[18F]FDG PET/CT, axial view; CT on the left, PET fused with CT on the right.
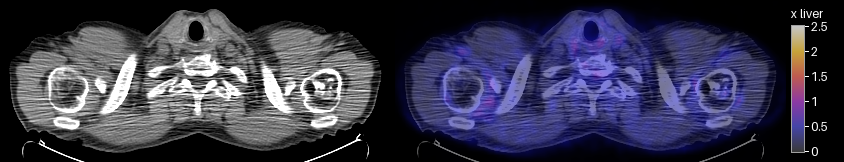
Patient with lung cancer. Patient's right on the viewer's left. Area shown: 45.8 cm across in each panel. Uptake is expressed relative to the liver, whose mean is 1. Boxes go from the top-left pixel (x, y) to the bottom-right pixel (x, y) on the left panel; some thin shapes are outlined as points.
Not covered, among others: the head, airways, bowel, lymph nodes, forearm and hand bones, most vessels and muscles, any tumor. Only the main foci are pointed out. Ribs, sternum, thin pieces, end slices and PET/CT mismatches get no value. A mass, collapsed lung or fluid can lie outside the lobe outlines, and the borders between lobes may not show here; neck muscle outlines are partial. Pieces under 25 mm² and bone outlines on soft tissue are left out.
Lower neck and top of the chest.
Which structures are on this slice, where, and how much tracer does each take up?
Outlined structures:
- Left thyroid lobe: (211, 29) to (217, 46)
- Right thyroid lobe: (171, 31) to (180, 44)
- Left deep back muscles: (203, 96) to (224, 117); mean uptake 0.4 times the liver's
- Right deep back muscles: (171, 94) to (191, 115); mean uptake 0.4 times the liver's
- Left clavicle: outline (265, 68) (294, 107) (293, 112) (288, 114) (280, 110) (270, 100) (263, 72); mean uptake 0.3 times the liver's
- Right clavicle: outline (130, 58) (134, 64) (125, 96) (112, 111) (102, 114) (99, 111) (100, 106); mean uptake 0.4 times the liver's
- Left humerus: (300, 68) to (341, 114); mean uptake 0.3 times the liver's
- Right humerus: (48, 67) to (88, 113); mean uptake 0.2 times the liver's
- Left scapula: (312, 112) to (336, 127) and (284, 85) to (292, 96); mean uptake 0.3 times the liver's
- Right scapula: (54, 114) to (78, 128) and (96, 80) to (104, 91); mean uptake 0.3 times the liver's
- Vertebrae (parts of two levels): (184, 57) to (214, 75) and (169, 80) to (190, 95) and (207, 81) to (215, 85) and outline (207, 85) (212, 87) (201, 97) (199, 103) (200, 110) (199, 113) (196, 114) (194, 110) (195, 99) (191, 90) (185, 86) (190, 86) (193, 90) (200, 91) and (215, 87) to (229, 98); mean uptake 0.5 times the liver's
- Right ribs: (149, 67) to (167, 77) and (149, 78) to (176, 95)
- Left ribs: (229, 67) to (246, 81) and (223, 81) to (240, 95)